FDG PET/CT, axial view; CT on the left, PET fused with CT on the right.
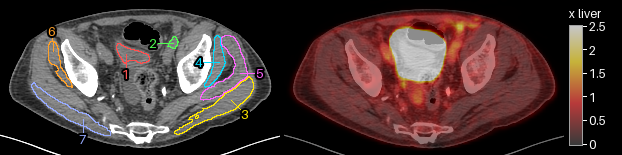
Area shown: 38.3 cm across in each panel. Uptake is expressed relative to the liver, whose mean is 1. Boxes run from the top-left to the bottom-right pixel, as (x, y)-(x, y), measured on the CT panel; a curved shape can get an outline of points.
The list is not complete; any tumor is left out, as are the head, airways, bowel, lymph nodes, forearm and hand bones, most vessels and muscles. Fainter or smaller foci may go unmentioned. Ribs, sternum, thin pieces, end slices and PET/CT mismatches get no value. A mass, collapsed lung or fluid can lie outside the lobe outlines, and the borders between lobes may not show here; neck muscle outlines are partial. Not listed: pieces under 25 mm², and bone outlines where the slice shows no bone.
The slice passes through the pelvis.
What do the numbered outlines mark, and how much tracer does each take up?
1: bladder, peak above the display maximum of 2.5 x liver
2: left external iliac artery
3: left gluteus maximus, about 0.3 x liver
4: left gluteus minimus, about 0.4 x liver
5: left gluteus medius, about 0.3 x liver
6: right gluteus minimus, about 0.4 x liver
7: right gluteus maximus, about 0.3 x liver
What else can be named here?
Right external iliac artery: (97, 43)-(104, 58)
Left external iliac vein: (162, 47)-(172, 65)
Right external iliac vein: (103, 49)-(112, 64)
Right gluteus medius: outline (37, 43) (44, 46) (45, 60) (51, 74) (62, 86) (74, 94) (82, 103) (81, 107) (51, 95) (33, 80) (33, 48); about 0.3 x liver
Left iliopsoas muscle: (177, 22)-(211, 57); about 0.4 x liver
Right iliopsoas muscle: (60, 31)-(96, 64); about 0.5 x liver
Left iliac bone: (178, 34)-(211, 92); about 0.6 x liver
Right iliac bone: (61, 40)-(97, 96); about 0.6 x liver
Sacrum: (110, 122)-(168, 143); about 0.5 x liver
Increased uptake in or close to the bladder lies at (105, 28)-(161, 81); peak above the display maximum of 2.5 x liver. The bladder's area of uptake on PET is larger than its outline on the CT.